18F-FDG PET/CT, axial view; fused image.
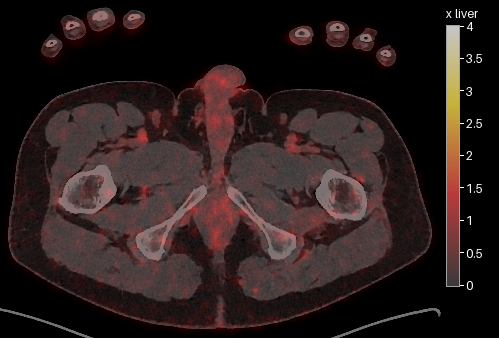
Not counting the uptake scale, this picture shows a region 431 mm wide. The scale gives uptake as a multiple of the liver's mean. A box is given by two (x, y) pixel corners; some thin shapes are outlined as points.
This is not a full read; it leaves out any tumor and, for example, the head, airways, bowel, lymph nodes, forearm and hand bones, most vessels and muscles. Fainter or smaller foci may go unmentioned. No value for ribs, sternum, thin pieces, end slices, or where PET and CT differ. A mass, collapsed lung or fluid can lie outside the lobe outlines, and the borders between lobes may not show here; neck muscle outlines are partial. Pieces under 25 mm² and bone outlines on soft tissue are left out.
Pelvic level.
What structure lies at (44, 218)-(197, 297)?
Right gluteus maximus, mean uptake 0.2 times the liver's.
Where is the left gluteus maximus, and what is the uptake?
At (243, 219)-(388, 298); mean uptake 0.2 times the liver's.
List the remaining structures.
Right femur: (60, 164)-(117, 214); mean uptake 0.3 times the liver's
Right iliopsoas: (108, 153)-(125, 177); mean uptake 0.2 times the liver's
Left inferior pubic (ischiopubic) ramus and ischium: outline (230, 184) (265, 223) (294, 235) (295, 246) (288, 256) (283, 259) (270, 256) (269, 244) (262, 232) (227, 196); mean uptake 0.3 times the liver's
Left iliopsoas: (306, 156)-(327, 177); mean uptake 0.1 times the liver's
Left femur: (315, 169)-(366, 220); mean uptake 0.3 times the liver's
Right inferior pubic (ischiopubic) ramus and ischium: outline (199, 186) (206, 186) (205, 196) (171, 227) (163, 243) (162, 256) (157, 260) (144, 256) (136, 246) (136, 235) (171, 218); mean uptake 0.3 times the liver's